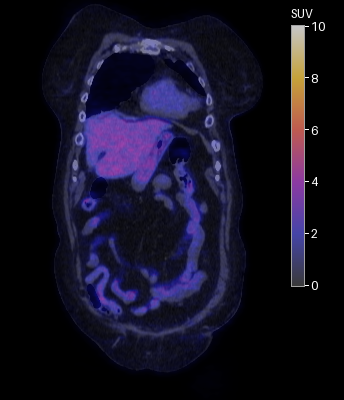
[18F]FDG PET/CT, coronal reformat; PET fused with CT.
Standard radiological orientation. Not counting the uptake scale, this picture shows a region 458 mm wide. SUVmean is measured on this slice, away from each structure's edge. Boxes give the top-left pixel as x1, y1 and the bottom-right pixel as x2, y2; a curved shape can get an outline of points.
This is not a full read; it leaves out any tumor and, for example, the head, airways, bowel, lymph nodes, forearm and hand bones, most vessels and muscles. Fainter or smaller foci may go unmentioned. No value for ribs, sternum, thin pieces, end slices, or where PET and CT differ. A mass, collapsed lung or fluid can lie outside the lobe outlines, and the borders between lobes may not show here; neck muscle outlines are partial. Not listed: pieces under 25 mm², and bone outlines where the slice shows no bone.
The plane lies in the front part of the trunk.
[{"structure": "liver", "location": "x1=84 y1=114 x2=171 y2=178", "uptake": "SUVmean 3.1"}, {"structure": "right middle lobe", "location": "x1=86 y1=77 x2=147 y2=115", "uptake": "SUVmean 0.5, well below the liver"}, {"structure": "left upper lobe", "location": "outline 166,61 171,63 180,61 185,65 195,75 203,94 192,87 190,82 174,67 169,66"}, {"structure": "right upper lobe", "location": "x1=94 y1=54 x2=152 y2=78", "uptake": "SUVmean 0.4, well below the liver"}, {"structure": "stomach", "location": "outline 163,132 171,133 172,139 163,151 162,157 158,160 144,188 142,190 134,190 131,187 131,177 137,168 143,164 150,147 159,136 159,133", "uptake": "SUVmean 2.6, below the liver"}, {"structure": "myocardium", "location": "x1=191 y1=102 x2=195 y2=106"}, {"structure": "right ventricle", "location": "x1=142 y1=79 x2=189 y2=117", "uptake": "SUVmean 1.8, below the liver"}, {"structure": "sternum", "location": "x1=138 y1=39 x2=160 y2=55"}, {"structure": "right ribs", "location": "x1=97 y1=61 x2=102 y2=69 and x1=87 y1=77 x2=92 y2=85 and x1=81 y1=93 x2=86 y2=103 and x1=79 y1=112 x2=85 y2=122 and x1=75 y1=133 x2=81 y2=143 and x1=73 y1=161 x2=76 y2=169"}, {"structure": "left ribs", "location": "x1=198 y1=77 x2=204 y2=87 and x1=206 y1=95 x2=210 y2=104 and x1=205 y1=116 x2=212 y2=127 and x1=214 y1=142 x2=218 y2=148"}]